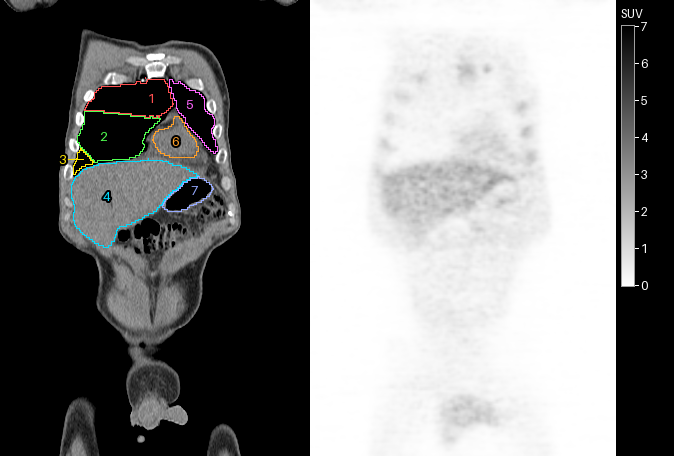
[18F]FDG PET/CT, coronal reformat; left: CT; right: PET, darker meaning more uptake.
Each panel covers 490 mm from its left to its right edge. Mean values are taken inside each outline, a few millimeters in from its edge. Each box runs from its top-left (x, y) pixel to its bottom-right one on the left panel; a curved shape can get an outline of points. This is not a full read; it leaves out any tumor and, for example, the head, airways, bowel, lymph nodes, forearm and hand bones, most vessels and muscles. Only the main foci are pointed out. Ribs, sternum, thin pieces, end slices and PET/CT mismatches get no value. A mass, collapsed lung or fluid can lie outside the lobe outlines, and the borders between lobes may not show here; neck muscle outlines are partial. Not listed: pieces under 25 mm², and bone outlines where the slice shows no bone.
The plane lies in the front part of the trunk.
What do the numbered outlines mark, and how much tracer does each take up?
1: upper lobe of the right lung, mean SUV 0.4
2: middle lobe of the right lung, mean SUV 0.3
3: lower lobe of the right lung
4: liver, mean SUV 1.6
5: upper lobe of the left lung, mean SUV 0.4
6: right ventricle, mean SUV 1.1
7: stomach with its contents, mean SUV 0.9
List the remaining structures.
Sternum: (146, 53) to (166, 78)
Right ribs: (103, 73) to (114, 83) and (84, 90) to (92, 100) and (76, 113) to (83, 125) and (69, 139) to (78, 151) and (63, 165) to (71, 177)
Left ribs: (199, 81) to (203, 89) and (205, 101) to (215, 113) and (213, 126) to (220, 136) and (216, 150) to (226, 162)